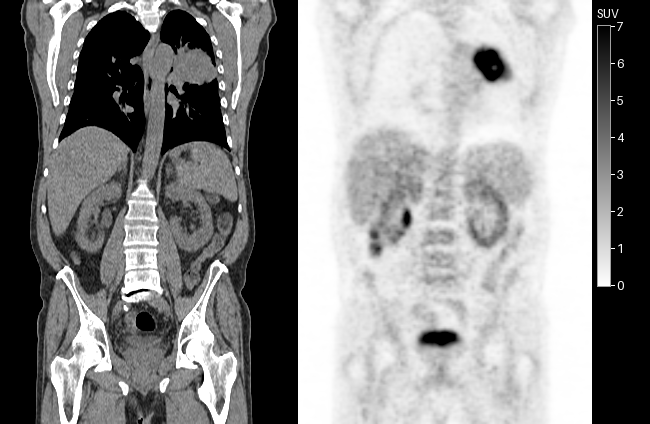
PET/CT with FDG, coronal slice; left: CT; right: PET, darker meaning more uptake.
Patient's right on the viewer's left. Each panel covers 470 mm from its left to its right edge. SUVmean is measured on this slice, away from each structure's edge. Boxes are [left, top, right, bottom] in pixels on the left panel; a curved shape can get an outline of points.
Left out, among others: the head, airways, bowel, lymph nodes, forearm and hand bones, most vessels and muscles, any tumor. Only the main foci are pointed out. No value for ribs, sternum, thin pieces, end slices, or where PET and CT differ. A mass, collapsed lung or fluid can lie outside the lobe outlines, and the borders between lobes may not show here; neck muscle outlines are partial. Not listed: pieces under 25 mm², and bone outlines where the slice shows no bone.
The plane lies in the back part of the trunk.
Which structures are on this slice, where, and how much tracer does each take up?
Left adrenal gland: [166, 163, 170, 173]. Right adrenal gland at [118, 158, 126, 172]. Urinary bladder [126, 336, 158, 344]: peak above SUV 7, the top of the scale. Left kidney, [165, 182, 212, 250], SUVmean 3.3. The right kidney is at [76, 182, 121, 252], SUVmean 3.0. Liver, [48, 128, 128, 234], SUVmean 2.2. The left lower lobe is at [161, 92, 229, 153], SUVmean 0.4. Right lower lobe, [59, 69, 143, 149], SUVmean 0.6. Right middle lobe at [88, 90, 101, 93]. Left upper lobe [160, 11, 214, 65] and [185, 81, 217, 95]: SUVmean 0.5. Right upper lobe [74, 11, 148, 95]: SUVmean 0.5. Spleen, [170, 143, 236, 200], SUVmean 2.0. The aorta is at [142, 45, 172, 177], SUVmean 1.7. The left iliac vein is at [148, 296, 170, 314], SUVmean 1.9. The right iliac vein is at [113, 300, 123, 314]. The pulmonary artery is at [170, 71, 183, 85], SUVmean 1.8. Left gluteus medius, [215, 274, 237, 346], SUVmean 0.8. The right gluteus medius is at [45, 281, 66, 357], SUVmean 0.8. Left gluteus minimus [206, 293, 224, 348]: SUVmean 0.9. Right gluteus minimus, outline 67,293 70,293 76,302 80,322 68,346 61,354 57,354 60,345 65,339 70,320, SUVmean 0.9. The left iliopsoas is at outline 159,208 167,223 178,259 180,282 177,294 179,296 191,295 203,280 206,270 208,270 207,282 202,294 183,316 178,314 175,309 175,296 168,288 163,266 159,260 160,242 157,235 161,222 157,215, SUVmean 1.0. The right iliopsoas is at outline 121,210 123,210 121,218 123,235 121,275 109,295 104,316 100,318 79,295 77,281 89,295 94,295 101,289 106,288 101,275 103,251 107,238 112,232 114,221, SUVmean 1.1. Left ilium and acetabulum, outline 215,259 225,266 227,271 222,271 214,281 205,302 203,322 211,332 212,340 194,340 187,346 185,344 182,352 192,358 193,367 176,369 181,325 185,315 203,294 208,282 210,266, SUVmean 1.5. Left inferior pubic (ischiopubic) ramus and ischium: [159, 377, 169, 391]. The right ilium and acetabulum are at outline 65,265 72,272 76,292 89,309 97,315 104,326 109,363 111,364 111,369 109,370 98,370 98,362 103,355 101,352 100,355 94,346 77,344 74,340 77,332 81,329 81,315 69,287 62,277 56,277, SUVmean 1.6. Right inferior pubic (ischiopubic) ramus and ischium: [118, 381, 127, 395]. The sacrum is at [124, 293, 148, 301]. Left clavicle at [210, 0, 219, 3]. Right clavicle at [85, 0, 90, 1]. Left femur, [186, 336, 236, 423], SUVmean 1.1. The right femur is at [51, 341, 100, 423], SUVmean 1.1. Right humerus at [42, 0, 54, 5]. Left scapula outline 220,0 236,2 241,8 239,17 241,70 239,91 234,108 232,108 231,103 232,94 238,83 237,36 233,24 217,8 and [256, 0, 263, 1]: SUVmean 1.2. The right scapula is at outline 57,0 81,0 81,5 77,10 70,13 61,26 54,71 58,102 54,104 47,80 46,68 49,41 54,31 54,19 51,16 50,9, SUVmean 1.2. Vertebrae (parts of 8 levels) [135, 0, 164, 14] and [140, 13, 158, 27] and [148, 30, 155, 31] and [132, 180, 151, 196] and [126, 201, 156, 220] and [123, 225, 158, 245] and [124, 248, 155, 269] and [122, 270, 162, 292]: SUVmean 2.2. The right ribs are at [109, 2, 137, 12] and [87, 21, 95, 29] and [77, 38, 82, 46] and [73, 51, 78, 59] and [71, 66, 76, 72] and [68, 81, 73, 89] and [65, 96, 69, 104] and [60, 114, 64, 123] and [53, 139, 57, 147] and [44, 169, 47, 175] and [42, 204, 45, 213]. The left ribs are at [170, 0, 178, 3] and [160, 11, 164, 16] and [196, 19, 205, 25] and [211, 38, 217, 44] and [217, 51, 220, 57] and [218, 66, 222, 72] and [218, 81, 223, 89] and [220, 98, 226, 108] and [223, 114, 227, 125] and [227, 137, 231, 145] and [235, 165, 238, 173] and [238, 204, 240, 211].
On PET there is increased uptake at [173, 227, 178, 237], [183, 238, 188, 245] and [197, 199, 204, 207], in or next to the left kidney (highest among them: peak SUV 4.8 in this picture). Increased uptake in or close to the right kidney lies at [73, 231, 80, 239], [73, 244, 82, 252] and [103, 208, 112, 228]; brightest of these: peak above SUV 7, the top of the scale.
An area of increased uptake lies in the chest, left of the midline, next to the left upper lobe, covering [174, 45, 212, 82]; peak above SUV 7, the top of the scale.